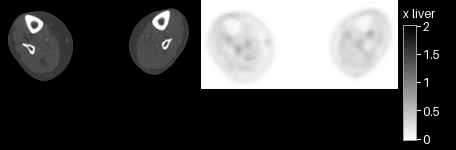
FDG PET/CT, transverse slice (bone window); CT on the left, PET in inverted gray scale on the right.
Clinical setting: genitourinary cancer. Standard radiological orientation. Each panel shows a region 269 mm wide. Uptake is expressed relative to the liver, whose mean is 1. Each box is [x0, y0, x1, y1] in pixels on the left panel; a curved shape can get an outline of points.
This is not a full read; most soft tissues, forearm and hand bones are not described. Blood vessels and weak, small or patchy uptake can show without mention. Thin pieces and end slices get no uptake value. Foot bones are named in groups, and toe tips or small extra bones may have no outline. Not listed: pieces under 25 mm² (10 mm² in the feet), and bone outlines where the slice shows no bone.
The slice passes through the lower legs.
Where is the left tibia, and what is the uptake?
At [152, 10, 170, 30]; mean uptake 0.1 times the liver's.
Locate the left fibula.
At [161, 38, 171, 49].
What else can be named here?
Right fibula: [22, 43, 35, 54]
Right tibia: [24, 14, 43, 33]; mean uptake 0.1 times the liver's